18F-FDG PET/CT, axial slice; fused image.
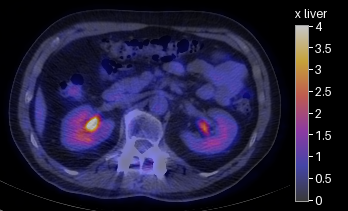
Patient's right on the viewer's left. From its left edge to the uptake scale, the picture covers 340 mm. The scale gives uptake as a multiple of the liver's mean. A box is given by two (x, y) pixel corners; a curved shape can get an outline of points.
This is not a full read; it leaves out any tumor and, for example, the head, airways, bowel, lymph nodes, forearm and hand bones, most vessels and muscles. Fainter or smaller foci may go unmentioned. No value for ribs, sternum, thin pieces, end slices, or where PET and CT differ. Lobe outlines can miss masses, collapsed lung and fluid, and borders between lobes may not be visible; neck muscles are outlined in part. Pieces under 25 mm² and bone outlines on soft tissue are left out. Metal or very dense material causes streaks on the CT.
Abdomen.
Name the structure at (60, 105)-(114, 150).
Right kidney, mean uptake 1.4 times the liver's.
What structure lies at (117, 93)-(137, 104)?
Inferior vena cava.
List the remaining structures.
Aorta: (149, 95)-(167, 113); mean uptake 0.8 times the liver's
Right deep back muscles: (82, 166)-(135, 187); mean uptake 0.4 times the liver's
Left kidney: (181, 109)-(237, 152); mean uptake 1.2 times the liver's
Left ribs: (250, 134)-(255, 146) and (199, 172)-(216, 176)
Vertebra: (125, 112)-(162, 173); mean uptake 0.6 times the liver's
Left deep back muscles: (144, 170)-(198, 190); mean uptake 0.3 times the liver's
Liver: (35, 89)-(45, 133); mean uptake on this slice 0.9 times the whole liver's mean
Right ribs: (25, 94)-(29, 102) and (31, 134)-(36, 147) and (65, 169)-(77, 174)
Pancreas: (114, 77)-(145, 91); mean uptake 0.7 times the liver's
Increased uptake in or close to the left kidney lies at (201, 122)-(207, 131); peak uptake 2.7 times the liver's mean. On PET there is increased uptake at (78, 116)-(99, 138) and (85, 137)-(89, 141), in or next to the right kidney (brightest of these: peak above 4 times the liver's mean, the top of the scale).